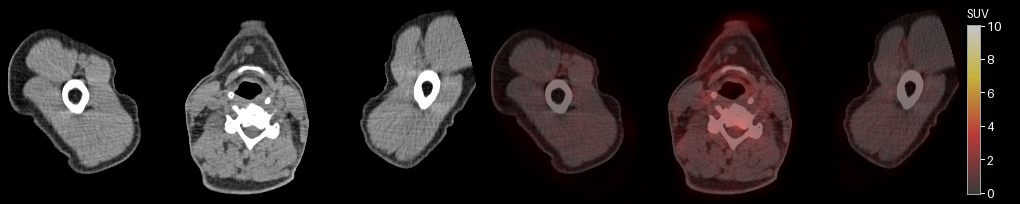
[18F]FDG PET/CT, transverse slice; left: CT; right: fused PET/CT.
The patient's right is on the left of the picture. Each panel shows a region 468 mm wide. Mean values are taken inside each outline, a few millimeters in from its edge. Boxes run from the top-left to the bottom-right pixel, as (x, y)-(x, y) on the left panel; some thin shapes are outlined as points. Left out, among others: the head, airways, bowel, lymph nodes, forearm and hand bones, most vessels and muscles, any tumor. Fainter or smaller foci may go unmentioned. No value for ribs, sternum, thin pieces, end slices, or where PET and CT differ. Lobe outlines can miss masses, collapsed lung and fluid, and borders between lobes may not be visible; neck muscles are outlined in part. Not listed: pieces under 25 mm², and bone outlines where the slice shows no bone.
Middle of the neck.
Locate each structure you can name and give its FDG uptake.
The left humerus is at (414, 69)-(439, 108), SUVmean about 0.4. Right humerus, (62, 79)-(88, 112), SUVmean about 0.3. The cervical vertebrae (parts of two levels) are at (249, 104)-(262, 112) and (226, 105)-(279, 147).